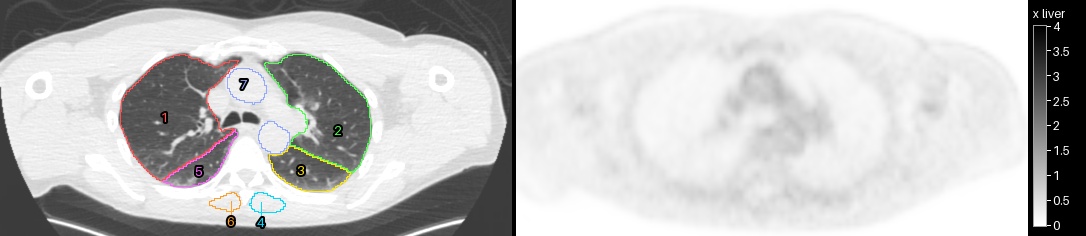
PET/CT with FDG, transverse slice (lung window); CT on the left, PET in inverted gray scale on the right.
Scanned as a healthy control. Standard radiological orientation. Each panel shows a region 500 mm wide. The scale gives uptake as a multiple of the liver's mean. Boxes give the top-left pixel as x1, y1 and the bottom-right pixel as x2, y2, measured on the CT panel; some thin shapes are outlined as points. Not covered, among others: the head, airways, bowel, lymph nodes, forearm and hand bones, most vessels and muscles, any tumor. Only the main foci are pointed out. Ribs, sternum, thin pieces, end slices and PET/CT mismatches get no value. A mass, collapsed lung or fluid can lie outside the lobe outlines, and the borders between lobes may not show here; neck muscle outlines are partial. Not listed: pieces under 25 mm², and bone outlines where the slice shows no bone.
The slice passes through the chest.
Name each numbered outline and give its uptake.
1: upper lobe of the right lung, about 0.2 x liver
2: upper lobe of the left lung, about 0.2 x liver
3: lower lobe of the left lung, about 0.3 x liver
4: left paraspinal muscles, about 0.5 x liver
5: lower lobe of the right lung, about 0.3 x liver
6: right paraspinal muscles, about 0.5 x liver
7: aorta, about 0.8 x liver
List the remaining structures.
Pulmonary artery: x1=264 y1=93 x2=297 y2=131
Left humerus: x1=429 y1=66 x2=453 y2=91; about 0.2 x liver
Right humerus: x1=25 y1=72 x2=51 y2=98; about 0.2 x liver
Left scapula: outline 393,161 402,163 402,169 396,175 381,181 362,202 349,207 348,205 358,201 368,191
Right scapula: outline 88,154 101,155 123,182 143,199 131,196 109,172 94,169 86,159; about 0.5 x liver
Sternum: x1=213 y1=37 x2=271 y2=56
Vertebrae (parts of two levels): x1=228 y1=138 x2=263 y2=169 and x1=231 y1=173 x2=243 y2=185 and x1=249 y1=173 x2=262 y2=185 and x1=211 y1=184 x2=230 y2=197 and x1=268 y1=186 x2=279 y2=195 and x1=240 y1=190 x2=253 y2=203; about 0.6 x liver
Right ribs: x1=143 y1=52 x2=165 y2=69 and x1=114 y1=84 x2=125 y2=100 and x1=107 y1=112 x2=117 y2=131 and x1=118 y1=139 x2=130 y2=163 and outline 226,165 228,171 202,197 175,197 163,194 157,188 199,187 215,178
Left ribs: x1=324 y1=55 x2=342 y2=72 and x1=365 y1=90 x2=376 y2=106 and x1=372 y1=123 x2=380 y2=142 and x1=360 y1=155 x2=371 y2=177 and outline 266,164 288,186 302,192 333,195 334,199 327,203 314,203 287,197 264,174